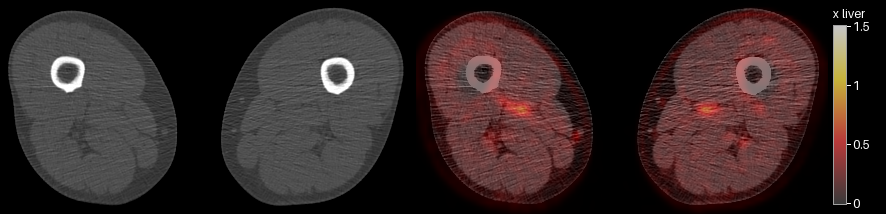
FDG PET/CT, axial view (bone window); left: CT; right: fused PET/CT.
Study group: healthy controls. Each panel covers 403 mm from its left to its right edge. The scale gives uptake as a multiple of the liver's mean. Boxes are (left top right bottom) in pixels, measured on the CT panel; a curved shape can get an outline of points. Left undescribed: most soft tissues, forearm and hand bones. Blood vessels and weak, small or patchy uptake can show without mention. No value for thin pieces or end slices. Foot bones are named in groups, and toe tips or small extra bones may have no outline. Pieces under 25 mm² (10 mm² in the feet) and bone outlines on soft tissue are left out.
Thighs.
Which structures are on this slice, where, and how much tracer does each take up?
| Structure | Location | Uptake |
|---|---|---|
| left femur | (320 56 354 95) | mean uptake 0.1 times the liver's |
| right femur | (50 55 85 93) | mean uptake 0.1 times the liver's |